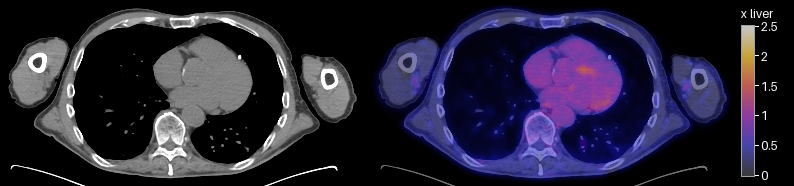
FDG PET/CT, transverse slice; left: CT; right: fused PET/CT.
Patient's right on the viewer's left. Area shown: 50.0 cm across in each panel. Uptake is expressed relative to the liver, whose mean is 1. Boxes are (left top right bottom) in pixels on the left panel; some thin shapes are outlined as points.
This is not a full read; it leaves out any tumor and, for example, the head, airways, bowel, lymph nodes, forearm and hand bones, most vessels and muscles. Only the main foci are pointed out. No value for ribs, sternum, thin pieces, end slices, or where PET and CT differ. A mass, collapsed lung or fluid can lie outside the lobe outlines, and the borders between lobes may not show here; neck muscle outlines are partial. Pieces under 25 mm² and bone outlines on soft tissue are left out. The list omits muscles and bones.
Chest.
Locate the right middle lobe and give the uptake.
At (76 28 197 93); mean uptake 0.1 times the liver's.
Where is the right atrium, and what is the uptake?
At (153 48 182 88); mean uptake 0.9 times the liver's.
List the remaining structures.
Left upper lobe: (199 24 281 124); mean uptake 0.1 times the liver's
Left atrium: (171 84 218 108); mean uptake 0.9 times the liver's
Left lower lobe: (191 115 272 163); mean uptake 0.3 times the liver's
Right lower lobe: (74 79 167 159); mean uptake 0.2 times the liver's
Right upper lobe: (132 26 154 29)
Right ventricle: (189 37 235 66); mean uptake 0.8 times the liver's
Myocardium: outline 235,59 244,60 249,64 254,73 254,88 243,105 234,111 225,111 221,104 232,104 244,93 247,84 246,74 239,67 221,76 216,76 207,69; mean uptake 1.0 times the liver's
Aorta: (182 106 204 127) and (182 64 194 82); mean uptake 0.9 times the liver's
Left ventricle: (200 68 246 103); mean uptake 1.0 times the liver's